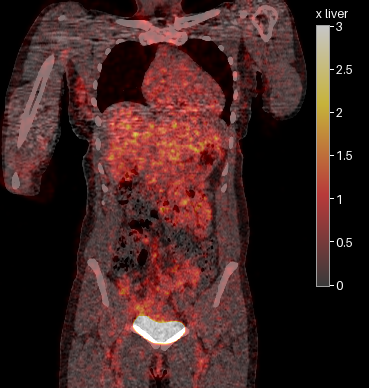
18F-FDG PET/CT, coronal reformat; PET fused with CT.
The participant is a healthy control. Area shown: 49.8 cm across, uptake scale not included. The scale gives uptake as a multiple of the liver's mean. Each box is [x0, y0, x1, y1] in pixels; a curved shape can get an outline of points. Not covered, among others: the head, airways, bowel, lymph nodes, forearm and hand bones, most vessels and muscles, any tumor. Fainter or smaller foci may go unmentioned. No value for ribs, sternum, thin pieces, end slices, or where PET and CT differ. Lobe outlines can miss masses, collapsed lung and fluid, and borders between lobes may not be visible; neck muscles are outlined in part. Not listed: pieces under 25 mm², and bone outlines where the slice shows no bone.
The plane lies in the front part of the trunk.
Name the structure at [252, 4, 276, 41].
Left humerus, about 0.3 x liver.
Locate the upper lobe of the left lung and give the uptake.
Outline 188,41 210,42 225,57 232,76 229,123 226,123 221,118 226,104 226,98 221,86 202,66 194,62 187,53 180,49; about 0.2 x liver.
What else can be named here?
Right clavicle: [117, 20, 149, 30]
Liver: [100, 104, 223, 185]; here 1.0 times the whole liver's mean
Left external iliac or femoral vein: [186, 310, 193, 324]
Left ribs: [184, 34, 186, 40] and [203, 37, 210, 40] and [219, 45, 223, 50] and [227, 57, 231, 63] and [233, 72, 236, 80] and [233, 89, 236, 99] and [230, 111, 234, 122] and [229, 136, 232, 147] and [223, 164, 228, 175] and [221, 183, 226, 191]
Left iliac bone: outline 230,261 236,262 237,265 226,278 218,305 213,306 223,279 225,266; about 0.5 x liver
Middle lobe of the right lung: [97, 70, 144, 112]; about 0.2 x liver
Left iliopsoas muscle: [194, 274, 222, 347]; about 0.3 x liver
Left external iliac or femoral artery: [188, 305, 193, 309]
Right external iliac or femoral vein: [127, 306, 133, 320]
Upper lobe of the right lung: [102, 44, 155, 71]; about 0.2 x liver
Left clavicle: [174, 9, 218, 30]; about 0.3 x liver
Left pubis: outline 185,327 188,329 187,333 180,336 179,339 174,340 165,350 161,349 161,341 167,340; above the display maximum of 3 x liver
Right humerus: outline 51,53 53,54 52,65 41,97 28,131 18,147 18,133 24,108 40,67 and [12, 171, 19, 188] and [58, 16, 63, 21]; about 0.3 x liver
Sternum: [145, 26, 179, 44]
Left ventricle: [194, 79, 220, 109]; about 0.7 x liver
Right gluteus medius: [75, 278, 89, 323]; about 0.2 x liver
Gallbladder: [117, 158, 133, 175]; about 1.0 x liver
Right pubis: outline 131,325 135,325 142,329 152,340 158,341 157,349 154,349 142,336 131,330; above the display maximum of 3 x liver
Right external iliac or femoral artery: [129, 299, 134, 306]
Right atrium: [142, 64, 162, 96]; about 0.7 x liver
Pulmonary artery: [176, 54, 187, 59]
Right ventricle: [158, 59, 203, 113]; about 0.8 x liver
Heart muscle: outline 192,72 203,72 209,75 222,89 224,104 217,112 205,112 199,109 185,94 182,87 182,79 183,76; about 0.7 x liver
Left scapula: [240, 10, 245, 18] and [258, 0, 261, 3]
Right iliopsoas muscle: [100, 280, 127, 345]; about 0.3 x liver
Right ribs: [117, 40, 122, 41] and [105, 48, 109, 55] and [98, 64, 100, 71] and [93, 81, 96, 88] and [91, 98, 96, 104] and [95, 116, 99, 125] and [96, 139, 99, 148] and [98, 163, 102, 172] and [101, 184, 106, 189]
Right iliac bone: outline 88,259 94,259 97,262 106,294 107,306 103,305 97,277 93,269 88,265; about 0.3 x liver
Left gluteus minimus: [221, 278, 233, 308]; about 0.3 x liver
Stomach with its contents: [161, 143, 221, 186]; about 0.7 x liver; in or next to it: up to 2.0 x liver
Right gluteus minimus: [89, 269, 99, 308]; about 0.2 x liver
Pancreas: [141, 161, 169, 181]; about 0.8 x liver
Bladder: [142, 325, 177, 339]; peak above the display maximum of 3 x liver
Left gluteus medius: [224, 277, 243, 323]; about 0.2 x liver
On PET there is increased uptake at [133, 315, 184, 343], in or next to the bladder (peak above the display maximum of 3 x liver). The bladder's uptake reaches beyond its CT outline.